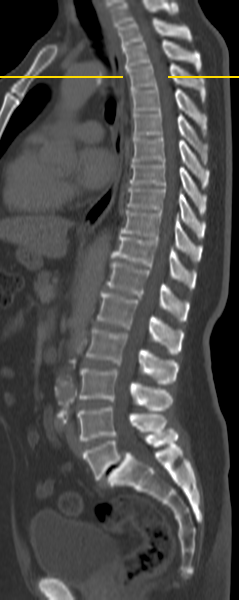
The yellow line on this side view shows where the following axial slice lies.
The line runs through the body of T4.
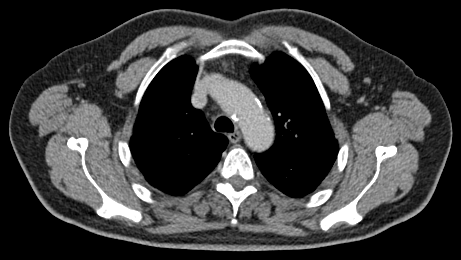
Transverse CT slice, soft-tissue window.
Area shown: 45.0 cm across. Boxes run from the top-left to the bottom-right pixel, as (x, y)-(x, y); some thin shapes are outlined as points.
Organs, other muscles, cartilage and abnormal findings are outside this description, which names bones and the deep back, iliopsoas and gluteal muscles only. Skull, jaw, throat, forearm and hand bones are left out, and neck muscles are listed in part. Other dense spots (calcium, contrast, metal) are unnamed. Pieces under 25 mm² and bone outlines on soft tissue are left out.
On this slice:
T4 vertebra: (221, 148)-(253, 180) and outline (217, 185) (230, 185) (231, 189) (237, 193) (244, 188) (253, 187) (256, 192) (249, 193) (237, 205) (234, 213) (231, 201) (223, 193) (218, 192)
Left 2nd rib: outline (288, 46) (295, 48) (296, 53) (315, 72) (322, 90) (329, 100) (329, 108) (323, 102) (310, 72) (291, 53)
Left 3rd rib: (339, 146)-(347, 170)
Left 4th rib: (306, 189)-(330, 207)
Right 2nd rib: outline (170, 48) (175, 56) (159, 68) (145, 86) (136, 104) (137, 92) (146, 74) (162, 58) (166, 49)
Right 3rd rib: (119, 143)-(130, 165)
Right 4th rib: (134, 185)-(153, 202)
Sternum: (204, 39)-(259, 58)
Left scapula: outline (379, 146) (393, 146) (396, 151) (380, 163) (375, 180) (357, 201) (356, 211) (361, 218) (354, 223) (342, 220) (323, 228) (321, 221) (326, 216) (351, 202) (372, 180) (377, 169) (376, 149)
Right scapula: outline (70, 138) (87, 141) (84, 163) (89, 175) (110, 198) (138, 211) (138, 220) (118, 214) (105, 217) (98, 213) (102, 197) (84, 172) (81, 154) (68, 146)
Left deep back muscles: (242, 196)-(273, 221)
Right deep back muscles: (194, 194)-(230, 219)